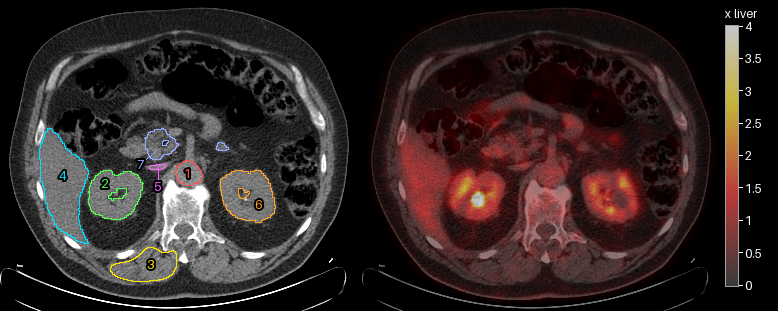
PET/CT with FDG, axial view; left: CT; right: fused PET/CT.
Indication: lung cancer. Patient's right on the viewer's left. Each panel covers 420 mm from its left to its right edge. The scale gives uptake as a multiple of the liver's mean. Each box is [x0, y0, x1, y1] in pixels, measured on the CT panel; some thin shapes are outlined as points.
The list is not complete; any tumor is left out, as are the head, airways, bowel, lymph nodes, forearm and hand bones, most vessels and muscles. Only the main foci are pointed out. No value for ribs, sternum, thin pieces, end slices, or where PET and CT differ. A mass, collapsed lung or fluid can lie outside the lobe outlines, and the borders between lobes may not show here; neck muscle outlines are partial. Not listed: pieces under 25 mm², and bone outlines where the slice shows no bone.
Abdominal level.
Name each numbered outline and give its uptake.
1: aorta, mean uptake 0.9 times the liver's
2: right kidney, mean uptake 1.7 times the liver's
3: right deep back muscles, mean uptake 0.3 times the liver's
4: liver, mean uptake on this slice 1.0 times the whole liver's mean
5: inferior vena cava
6: left kidney, mean uptake 1.3 times the liver's
7: pancreas, mean uptake 0.6 times the liver's
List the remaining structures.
Left deep back muscles: [191, 244, 250, 279]; mean uptake 0.3 times the liver's
Vertebrae (parts of two levels): [161, 187, 221, 250] and [180, 254, 186, 262]; mean uptake 0.8 times the liver's
Right ribs: [35, 128, 43, 143] and [37, 182, 42, 198] and [65, 237, 79, 248] and [116, 251, 133, 257]
Left ribs: [322, 157, 325, 171] and [298, 220, 309, 234] and [243, 252, 266, 257]
Increased uptake in or close to the left kidney lies at [230, 184, 233, 193], [245, 207, 251, 213] and [258, 178, 264, 187]; highest among them: peak uptake 2.8 times the liver's mean. On PET there is increased uptake at [95, 177, 109, 195], [108, 191, 124, 208] and [126, 192, 131, 196], in or next to the right kidney (highest among them: peak above 4 times the liver's mean, the top of the scale).